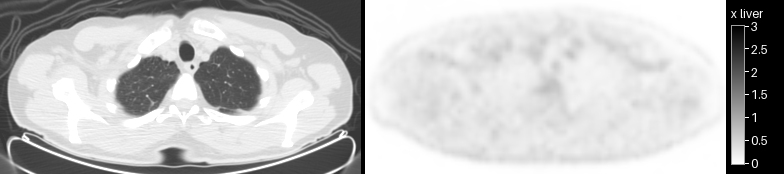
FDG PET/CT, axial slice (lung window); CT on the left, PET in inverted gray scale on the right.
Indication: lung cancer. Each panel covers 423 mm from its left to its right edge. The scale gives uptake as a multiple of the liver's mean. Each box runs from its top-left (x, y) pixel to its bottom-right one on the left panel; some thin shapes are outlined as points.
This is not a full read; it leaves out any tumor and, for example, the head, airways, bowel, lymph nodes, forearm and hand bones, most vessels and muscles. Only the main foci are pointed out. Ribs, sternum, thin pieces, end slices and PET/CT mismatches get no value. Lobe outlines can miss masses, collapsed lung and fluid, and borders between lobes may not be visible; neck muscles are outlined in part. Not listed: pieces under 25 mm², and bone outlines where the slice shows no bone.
Level of the thoracic inlet.
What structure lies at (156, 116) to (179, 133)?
Right deep back muscles, mean uptake 0.3 times the liver's.
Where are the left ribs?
At (230, 47) to (242, 56) and (257, 69) to (267, 80) and (259, 98) to (268, 107) and (206, 110) to (252, 124).
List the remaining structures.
Left deep back muscles: (188, 117) to (211, 135); mean uptake 0.3 times the liver's
Right upper lobe: (115, 56) to (179, 116); mean uptake 0.2 times the liver's
Left upper lobe: (194, 47) to (261, 113); mean uptake 0.2 times the liver's
Left clavicle: (195, 22) to (225, 39)
Right ribs: (128, 52) to (140, 67) and (108, 80) to (115, 91) and (108, 104) to (116, 112) and (126, 110) to (160, 126)
Right clavicle: (137, 33) to (168, 53)
Right scapula: outline (62, 78) (73, 80) (76, 92) (102, 119) (90, 116) (81, 118) (76, 125) (79, 141) (75, 142) (69, 139) (68, 109) (53, 94) (53, 84); mean uptake 0.4 times the liver's
Left scapula: outline (301, 90) (308, 90) (313, 100) (297, 114) (292, 144) (286, 146) (283, 144) (283, 125) (276, 121) (263, 121) (272, 117); mean uptake 0.3 times the liver's
Vertebrae (parts of two levels): (172, 76) to (196, 99) and (157, 105) to (177, 121) and (190, 105) to (198, 112) and (172, 112) to (193, 122) and (199, 116) to (210, 123); mean uptake 0.7 times the liver's